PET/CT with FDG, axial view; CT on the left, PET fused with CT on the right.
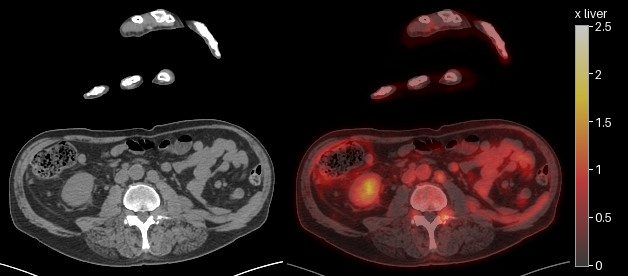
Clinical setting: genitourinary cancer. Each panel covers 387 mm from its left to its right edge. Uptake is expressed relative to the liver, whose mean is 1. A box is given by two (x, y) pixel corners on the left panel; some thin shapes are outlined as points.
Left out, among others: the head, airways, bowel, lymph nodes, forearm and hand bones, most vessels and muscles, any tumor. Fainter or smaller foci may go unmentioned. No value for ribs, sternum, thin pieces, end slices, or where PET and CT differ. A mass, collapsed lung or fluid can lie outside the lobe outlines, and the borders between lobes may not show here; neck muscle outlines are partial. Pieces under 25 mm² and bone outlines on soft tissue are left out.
The slice passes through the abdomen.
Outlined structures:
- Right kidney: (61, 172)-(93, 206); about 1.1 x liver
- Aorta: (128, 164)-(143, 179); about 0.8 x liver
- IVC: (115, 170)-(127, 183); about 0.8 x liver
- Left paraspinal muscles: (150, 220)-(201, 253); about 0.2 x liver
- Right paraspinal muscles: (88, 226)-(141, 255); about 0.2 x liver
- Left psoas muscle: (157, 183)-(183, 213); about 0.2 x liver
- Right psoas muscle: (100, 186)-(121, 217); about 0.2 x liver
- Vertebra: (123, 184)-(159, 210) and outline (129, 216) (134, 216) (143, 223) (150, 217) (157, 222) (151, 224) (145, 233) (148, 243) (147, 248) (143, 247) (141, 230) (136, 225) (129, 224); about 0.6 x liver